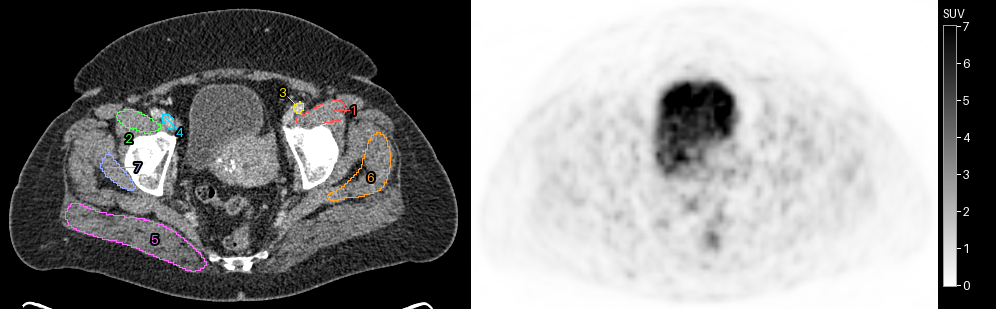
18F-FDG PET/CT, axial view; left: CT; right: PET, darker meaning more uptake.
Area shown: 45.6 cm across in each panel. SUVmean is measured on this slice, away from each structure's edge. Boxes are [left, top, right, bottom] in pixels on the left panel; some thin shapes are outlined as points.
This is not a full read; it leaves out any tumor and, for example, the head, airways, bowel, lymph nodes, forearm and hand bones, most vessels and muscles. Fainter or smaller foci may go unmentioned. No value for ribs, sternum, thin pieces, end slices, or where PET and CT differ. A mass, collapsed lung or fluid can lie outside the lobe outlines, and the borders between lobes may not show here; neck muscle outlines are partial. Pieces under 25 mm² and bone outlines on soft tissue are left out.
Pelvic level.
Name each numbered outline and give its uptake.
1: left iliopsoas, SUVmean 1.0
2: right iliopsoas, SUVmean 0.9
3: left external iliac or femoral artery
4: right external iliac or femoral vein
5: right gluteus maximus, SUVmean 0.7
6: left gluteus medius, SUVmean 1.1
7: right gluteus minimus, SUVmean 0.8
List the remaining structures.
Urinary bladder: [187, 85, 262, 168]; peak above SUV 7, the top of the scale
Right external iliac or femoral artery: [150, 108, 161, 117]
Left external iliac or femoral vein: [282, 109, 293, 123]
Left gluteus maximus: [273, 194, 400, 267]; SUVmean 0.8
Right gluteus medius: [67, 141, 112, 203]; SUVmean 1.0
Left gluteus minimus: outline 354,126 364,129 360,154 344,176 330,185 328,181 344,156; SUVmean 1.0
Left ilium and acetabulum: [283, 125, 337, 189]; SUVmean 1.2
Right ilium and acetabulum: [125, 131, 176, 195]; SUVmean 0.9
Sacrum: [223, 251, 267, 270] and [209, 254, 219, 261]
Right femur: [141, 152, 145, 158]